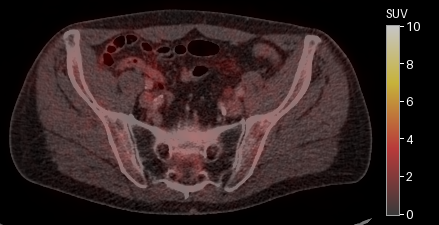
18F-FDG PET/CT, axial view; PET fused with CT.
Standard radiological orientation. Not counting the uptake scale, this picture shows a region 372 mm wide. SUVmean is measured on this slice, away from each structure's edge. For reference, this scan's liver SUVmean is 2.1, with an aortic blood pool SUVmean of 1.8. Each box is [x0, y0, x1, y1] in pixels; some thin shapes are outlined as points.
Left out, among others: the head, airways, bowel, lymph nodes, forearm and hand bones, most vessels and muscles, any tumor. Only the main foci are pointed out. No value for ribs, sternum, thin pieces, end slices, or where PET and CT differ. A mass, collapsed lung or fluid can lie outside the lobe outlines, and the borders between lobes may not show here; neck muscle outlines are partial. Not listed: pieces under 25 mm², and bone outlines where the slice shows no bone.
The slice passes through the pelvis.
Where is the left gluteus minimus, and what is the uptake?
Outline 318,48 326,58 323,87 308,110 291,121 282,122 282,117 301,99 312,81 313,55; SUVmean 0.6.
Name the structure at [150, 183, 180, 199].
Right deep back muscles, SUVmean 0.7.
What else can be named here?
Right iliac artery: [144, 78, 152, 88]
Left deep back muscles: [199, 188, 218, 201]
Right gluteus minimus: outline 58,49 63,51 64,70 70,84 95,119 81,113 59,87 56,79; SUVmean 0.6
Right gluteus medius: outline 42,68 50,69 67,105 103,132 109,146 107,153 91,150 44,124 36,97 38,74; SUVmean 0.7
Right ilium: outline 70,29 80,32 78,47 87,87 102,105 129,117 126,125 134,145 135,161 140,168 137,177 140,185 119,167 104,123 68,76 64,34; SUVmean 1.0
Left gluteus medius: outline 330,63 337,65 343,74 346,97 343,116 337,127 264,158 267,143 321,99 329,84; SUVmean 0.6
Sacrum: [128, 118, 244, 198]; SUVmean 0.7
Right iliac vein: [139, 91, 152, 107]
Right iliopsoas: [82, 51, 141, 110]; SUVmean 0.7
Left iliac vein: [227, 98, 243, 116]
Left gluteus maximus: outline 324,142 335,145 334,158 328,164 278,179 254,193 244,193 245,186 267,163; SUVmean 0.5
Right gluteus maximus: outline 47,134 77,146 123,175 134,194 116,193 62,170 48,153 44,139; SUVmean 0.5
Left ilium: outline 305,35 320,38 312,54 308,87 269,129 252,173 237,187 225,190 236,168 245,120 271,111 287,94 304,53; SUVmean 1.0
Left iliopsoas: [242, 46, 303, 113]; SUVmean 0.8
Left iliac artery: [235, 86, 243, 96]